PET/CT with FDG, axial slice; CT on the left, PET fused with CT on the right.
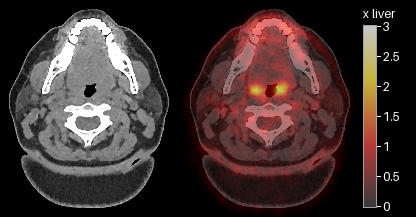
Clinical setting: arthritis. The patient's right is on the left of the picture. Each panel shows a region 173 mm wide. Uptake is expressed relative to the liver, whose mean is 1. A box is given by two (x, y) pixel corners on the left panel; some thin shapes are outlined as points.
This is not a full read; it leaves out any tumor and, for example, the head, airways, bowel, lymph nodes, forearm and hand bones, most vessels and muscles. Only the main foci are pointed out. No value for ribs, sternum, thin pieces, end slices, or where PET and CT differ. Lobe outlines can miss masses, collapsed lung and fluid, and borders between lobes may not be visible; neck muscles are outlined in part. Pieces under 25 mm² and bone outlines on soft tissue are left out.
Level of the upper cervical spine.
On this slice:
- Cervical vertebra: (63, 103)-(112, 117) and outline (106, 117) (112, 126) (98, 134) (91, 141) (91, 145) (84, 146) (81, 138) (64, 126) (67, 121) (72, 120) (81, 131) (91, 132); mean uptake 0.6 times the liver's
Focal uptake at the level of the upper neck, near the midline, in front of the spine, at (93, 83)-(106, 94): peak uptake 2.4 times the liver's mean. A focus of increased uptake lies at the level of the upper neck, right of the midline, in front of the spine, at (68, 85)-(82, 95); peak uptake 2.4 times the liver's mean.